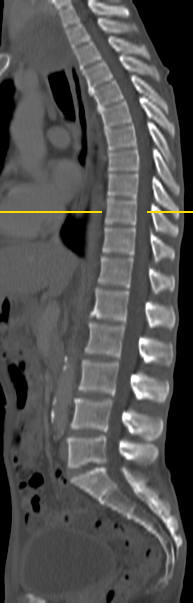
The yellow line on this side view shows where the following axial slice lies.
The line runs through the body of T10.
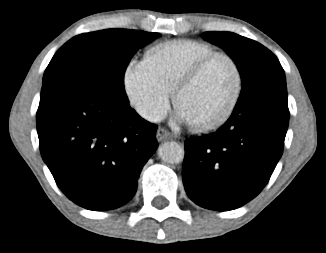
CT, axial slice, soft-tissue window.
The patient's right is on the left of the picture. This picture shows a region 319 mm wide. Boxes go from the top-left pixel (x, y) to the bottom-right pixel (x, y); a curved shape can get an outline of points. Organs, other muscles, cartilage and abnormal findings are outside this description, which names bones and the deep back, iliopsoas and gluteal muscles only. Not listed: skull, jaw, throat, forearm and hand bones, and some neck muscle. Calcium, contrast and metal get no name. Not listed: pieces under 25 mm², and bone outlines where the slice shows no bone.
Structures:
- Part of T9: (158, 229) to (163, 237)
- T10: (129, 164) to (191, 225)
- Left rib 5: (240, 27) to (256, 39)
- Left rib 6: (278, 54) to (289, 71)
- Left rib 7: (289, 97) to (296, 114)
- Left rib 8: (284, 130) to (291, 148)
- Left rib 9: (267, 163) to (280, 188)
- Left rib 10: (218, 209) to (245, 217)
- Right rib 5: (76, 24) to (88, 33)
- Right rib 6: (39, 50) to (52, 71)
- Right rib 7: (30, 95) to (38, 116)
- Right rib 8: (32, 130) to (38, 149)
- Right rib 9: (44, 166) to (60, 194)
- Right rib 10: (81, 211) to (108, 217)
- Sternum: (152, 19) to (177, 33)
- Left paraspinal muscles: (166, 218) to (219, 239)
- Right paraspinal muscles: (109, 220) to (155, 239)